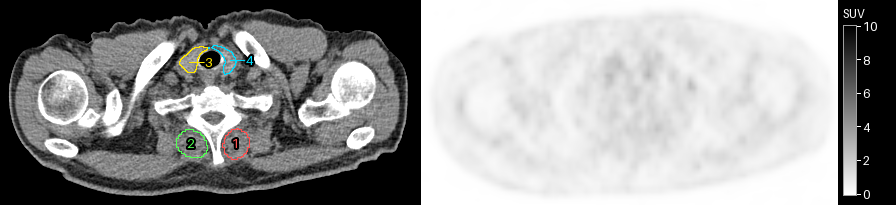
FDG PET/CT, axial view; left: CT; right: PET, darker meaning more uptake.
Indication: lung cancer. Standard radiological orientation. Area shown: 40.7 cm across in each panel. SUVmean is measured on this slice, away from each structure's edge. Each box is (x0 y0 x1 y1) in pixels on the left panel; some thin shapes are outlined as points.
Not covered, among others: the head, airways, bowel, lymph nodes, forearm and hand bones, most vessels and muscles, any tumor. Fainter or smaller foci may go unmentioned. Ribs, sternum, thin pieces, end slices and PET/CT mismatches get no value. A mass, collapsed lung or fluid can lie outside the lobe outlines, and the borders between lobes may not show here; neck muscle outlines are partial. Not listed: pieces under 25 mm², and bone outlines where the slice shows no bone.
Lower neck and top of the chest.
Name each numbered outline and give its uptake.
1: left deep back muscles, SUVmean 1.3
2: right deep back muscles, SUVmean 1.4
3: right thyroid lobe, SUVmean 1.9
4: left thyroid lobe, SUVmean 1.9
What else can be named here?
Left clavicle: (234 31 269 68); SUVmean 0.7
Right clavicle: outline 163,42 174,43 173,52 143,86 129,108 143,61 and (102 113 128 135); SUVmean 0.8
Left humerus: (330 61 375 112); SUVmean 0.5
Right humerus: (37 70 87 124); SUVmean 0.5
Left scapula: (299 94 351 126) and (347 126 373 148); SUVmean 0.9
Right scapula: (75 91 122 129) and (45 138 77 157); SUVmean 0.8
Vertebra: (185 92 243 162); SUVmean 1.4
Right rib: (155 98 189 114)
Left rib: (238 95 270 110)